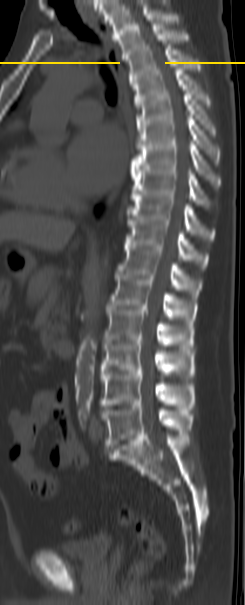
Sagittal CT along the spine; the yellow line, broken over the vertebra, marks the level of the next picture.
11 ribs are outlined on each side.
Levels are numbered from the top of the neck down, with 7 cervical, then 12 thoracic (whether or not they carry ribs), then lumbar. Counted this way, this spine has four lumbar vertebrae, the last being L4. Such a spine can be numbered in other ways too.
The line crosses the T3 vertebral body.
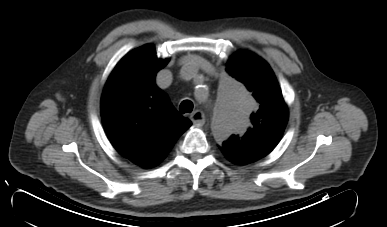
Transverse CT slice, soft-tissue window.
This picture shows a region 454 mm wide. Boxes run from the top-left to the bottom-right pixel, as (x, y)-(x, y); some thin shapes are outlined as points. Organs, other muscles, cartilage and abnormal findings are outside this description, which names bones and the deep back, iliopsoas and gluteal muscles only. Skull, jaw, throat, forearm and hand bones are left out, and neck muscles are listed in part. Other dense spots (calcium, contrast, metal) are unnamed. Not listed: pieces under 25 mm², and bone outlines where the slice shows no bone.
Anatomy:
T3 vertebra: (182, 128)-(207, 152) and outline (208, 159) (210, 162) (202, 168) (197, 175) (196, 187) (194, 188) (193, 174) (181, 163) (196, 165)
Part of T4: (168, 171)-(177, 177) and (181, 158)-(189, 163)
Left 2nd rib: (280, 79)-(293, 104)
Left 3rd rib: outline (288, 132) (291, 133) (291, 137) (286, 147) (275, 159) (265, 163) (269, 154)
Right 2nd rib: outline (127, 46) (129, 48) (110, 71) (103, 76) (111, 59) (120, 49)
Right 3rd rib: outline (95, 121) (98, 122) (102, 133) (113, 150) (114, 160) (105, 151) (97, 138) (94, 129)
Right 4th rib: (148, 161)-(173, 176)
Sternum: (169, 37)-(220, 54)
Left scapula: outline (319, 135) (330, 136) (331, 140) (328, 144) (321, 144) (312, 157) (295, 170) (294, 178) (302, 187) (290, 186) (281, 176) (267, 177) (260, 183) (256, 181) (259, 174) (283, 171) (305, 160) (313, 152)
Right scapula: outline (73, 142) (77, 146) (79, 158) (89, 168) (113, 181) (137, 183) (139, 191) (120, 190) (112, 196) (103, 195) (107, 188) (104, 180) (83, 166) (74, 152) (63, 149) (64, 145)
Left deep back muscles: (200, 168)-(226, 188)
Right deep back muscles: (166, 169)-(191, 191)